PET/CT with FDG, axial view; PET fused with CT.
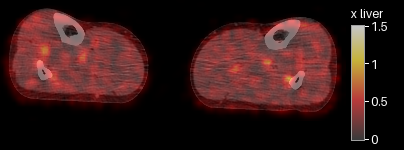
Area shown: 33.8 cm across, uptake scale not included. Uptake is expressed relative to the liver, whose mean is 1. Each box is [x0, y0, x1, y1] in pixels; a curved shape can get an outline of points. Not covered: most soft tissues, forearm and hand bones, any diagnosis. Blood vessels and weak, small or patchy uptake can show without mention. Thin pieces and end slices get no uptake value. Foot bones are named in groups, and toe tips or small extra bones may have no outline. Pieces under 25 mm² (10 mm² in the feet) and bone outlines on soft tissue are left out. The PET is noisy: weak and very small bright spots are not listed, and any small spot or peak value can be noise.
Lower legs.
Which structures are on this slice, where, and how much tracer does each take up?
[{"structure": "left fibula", "location": "[289, 71, 304, 89]"}, {"structure": "right fibula", "location": "[36, 60, 51, 79]"}, {"structure": "left tibia", "location": "[264, 19, 299, 50]", "uptake": "mean uptake 0.1 times the liver's"}, {"structure": "right tibia", "location": "[53, 13, 84, 45]", "uptake": "mean uptake 0.1 times the liver's"}]